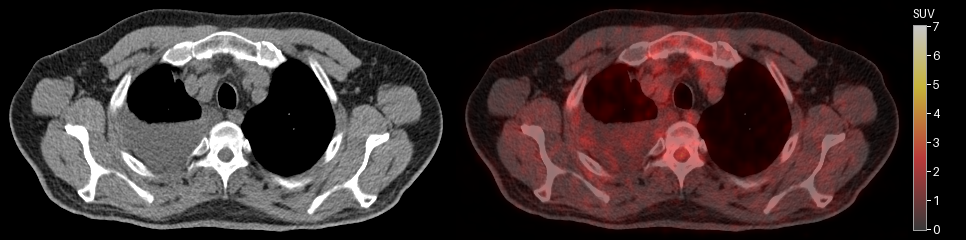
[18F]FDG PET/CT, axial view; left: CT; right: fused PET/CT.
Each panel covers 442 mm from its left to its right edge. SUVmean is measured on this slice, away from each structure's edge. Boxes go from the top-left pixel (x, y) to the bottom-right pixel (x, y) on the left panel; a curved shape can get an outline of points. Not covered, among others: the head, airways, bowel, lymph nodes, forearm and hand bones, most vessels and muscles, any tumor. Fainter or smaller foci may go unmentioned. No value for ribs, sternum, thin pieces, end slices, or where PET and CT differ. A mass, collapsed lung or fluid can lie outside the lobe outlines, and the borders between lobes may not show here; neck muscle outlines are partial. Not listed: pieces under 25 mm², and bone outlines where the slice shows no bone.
Chest.
Structures:
- Left upper lobe: (242, 62) to (334, 175); SUVmean about 0.5
- Left deep back muscles: (230, 170) to (263, 198); SUVmean about 0.7
- Right deep back muscles: (186, 168) to (220, 195); SUVmean about 0.9
- Left scapula: outline (383, 133) (388, 138) (371, 150) (358, 178) (360, 190) (374, 196) (374, 200) (363, 206) (346, 187) (326, 197) (311, 212) (309, 209) (316, 197) (345, 184) (355, 174) (363, 162) (367, 138); SUVmean about 0.8
- Right scapula: outline (70, 123) (87, 130) (90, 151) (101, 166) (122, 172) (151, 199) (147, 200) (122, 181) (102, 174) (97, 179) (93, 198) (85, 200) (79, 190) (88, 182) (90, 171) (82, 144) (65, 128); SUVmean about 0.9
- Sternum: (192, 31) to (258, 60)
- Vertebrae (parts of two levels): (212, 122) to (240, 132) and outline (239, 133) (241, 156) (248, 164) (236, 167) (226, 179) (225, 186) (214, 167) (190, 167) (210, 152) (212, 137) (234, 137); SUVmean about 1.7
- Right ribs: (161, 43) to (185, 64) and (110, 76) to (129, 112) and (193, 139) to (206, 154) and (122, 153) to (152, 175)
- Left ribs: (266, 42) to (285, 67) and (312, 63) to (335, 102) and (326, 136) to (340, 161) and (244, 140) to (249, 151) and (278, 179) to (301, 186)